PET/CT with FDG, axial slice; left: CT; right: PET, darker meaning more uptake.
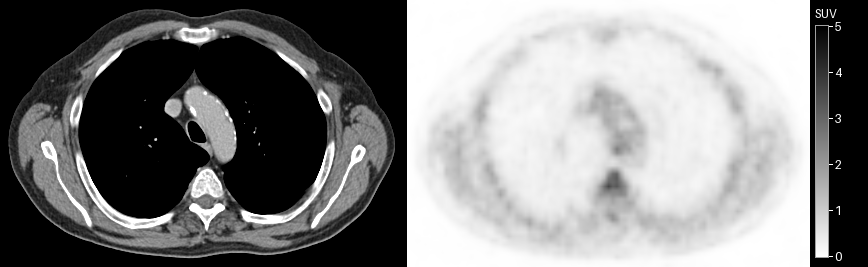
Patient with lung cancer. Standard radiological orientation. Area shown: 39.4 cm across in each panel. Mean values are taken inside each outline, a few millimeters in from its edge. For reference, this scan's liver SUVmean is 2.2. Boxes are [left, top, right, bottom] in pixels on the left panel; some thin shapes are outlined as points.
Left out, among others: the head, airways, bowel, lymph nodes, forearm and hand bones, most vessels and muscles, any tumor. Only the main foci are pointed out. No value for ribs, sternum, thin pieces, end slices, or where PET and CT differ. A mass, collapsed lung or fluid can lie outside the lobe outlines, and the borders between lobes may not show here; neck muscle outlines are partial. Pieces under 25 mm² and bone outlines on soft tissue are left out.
Chest.
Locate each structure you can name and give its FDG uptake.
The left lower lobe is at [228, 185, 301, 213]. Left upper lobe, [195, 37, 325, 195], SUVmean 0.3, well below the liver. The right upper lobe is at [80, 41, 208, 217], SUVmean 0.3, well below the liver. Aorta [185, 87, 236, 160]: SUVmean 1.4, below the liver. Left deep back muscles, [212, 213, 242, 235], SUVmean 1.0. Right deep back muscles [171, 214, 202, 237]: SUVmean 1.1. Left scapula at outline 357,145 364,147 363,156 350,168 339,193 313,225 317,214 338,190. The right scapula is at outline 44,141 51,143 56,154 59,177 71,196 85,210 89,223 58,180 54,162 42,150 41,144. The sternum is at [180, 27, 210, 42]. Vertebra [191, 168, 222, 197] and [189, 205, 224, 227]: SUVmean 2.7. Right ribs at [95, 51, 120, 77] and [71, 98, 80, 126] and outline 77,156 84,162 100,197 117,213 132,219 153,219 173,212 170,220 144,227 129,227 112,220 91,197 78,170. The left ribs are at [278, 54, 307, 78] and [319, 91, 331, 113] and outline 331,144 333,157 327,177 304,209 290,220 277,223 243,218 240,210 282,216 301,207 312,193.